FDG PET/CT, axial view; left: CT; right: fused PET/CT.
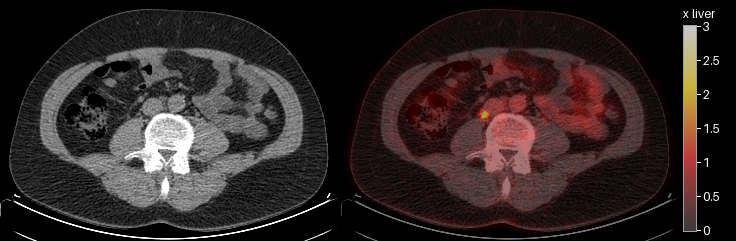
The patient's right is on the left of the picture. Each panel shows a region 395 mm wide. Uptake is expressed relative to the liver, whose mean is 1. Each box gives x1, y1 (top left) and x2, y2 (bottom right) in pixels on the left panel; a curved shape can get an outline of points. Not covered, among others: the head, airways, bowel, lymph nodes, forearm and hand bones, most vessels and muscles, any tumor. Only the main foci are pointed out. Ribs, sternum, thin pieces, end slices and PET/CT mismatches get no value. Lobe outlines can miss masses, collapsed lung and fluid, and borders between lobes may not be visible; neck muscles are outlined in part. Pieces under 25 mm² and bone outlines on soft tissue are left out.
Abdominal level.
| Structure | Location | Uptake |
|---|---|---|
| aorta | x1=167 y1=94 x2=186 y2=111 | mean uptake 0.8 times the liver's |
| inferior vena cava | x1=142 y1=98 x2=162 y2=114 | mean uptake 0.7 times the liver's |
| left deep back muscles | x1=172 y1=168 x2=224 y2=209 | mean uptake 0.2 times the liver's |
| right deep back muscles | x1=104 y1=163 x2=159 y2=205 | mean uptake 0.2 times the liver's |
| left psoas | x1=194 y1=120 x2=225 y2=156 | mean uptake 0.3 times the liver's |
| right psoas | x1=111 y1=118 x2=142 y2=155 | mean uptake 0.3 times the liver's |
| vertebrae (parts of two levels) | x1=125 y1=114 x2=192 y2=171 and x1=151 y1=161 x2=161 y2=170 and x1=172 y1=162 x2=183 y2=172 and x1=161 y1=180 x2=168 y2=193 | mean uptake 0.7 times the liver's |
There is increased uptake at x1=141 y1=112 x2=145 y2=117 (peak uptake 2.5 times the liver's mean).